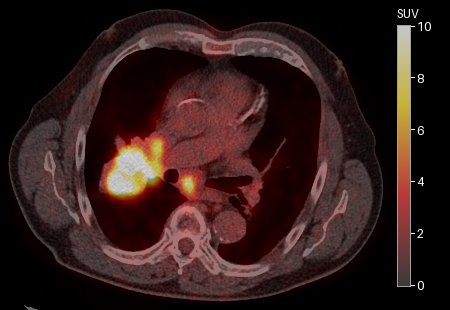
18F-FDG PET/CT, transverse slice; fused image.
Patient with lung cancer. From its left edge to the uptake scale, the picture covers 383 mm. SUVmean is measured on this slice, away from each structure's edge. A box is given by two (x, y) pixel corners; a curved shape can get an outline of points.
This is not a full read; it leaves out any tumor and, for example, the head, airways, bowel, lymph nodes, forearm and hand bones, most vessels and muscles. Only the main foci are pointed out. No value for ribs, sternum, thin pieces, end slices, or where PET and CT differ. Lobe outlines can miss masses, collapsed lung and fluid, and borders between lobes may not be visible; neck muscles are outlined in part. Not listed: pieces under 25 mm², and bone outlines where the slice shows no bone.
Chest.
Left lower lobe (218, 190)-(302, 264): SUVmean 0.8. Right lower lobe (87, 182)-(183, 251): SUVmean 0.9. Right middle lobe at (147, 73)-(179, 114) and (97, 127)-(129, 157). Left upper lobe, (234, 58)-(319, 204), SUVmean 0.7. The right upper lobe is at outline (152, 48) (186, 53) (202, 59) (202, 64) (179, 77) (179, 74) (166, 72) (153, 82) (146, 97) (156, 117) (148, 134) (130, 135) (129, 129) (117, 126) (103, 130) (96, 139) (96, 149) (110, 158) (100, 168) (97, 191) (90, 191) (86, 186) (87, 136) (104, 84) (124, 58), SUVmean 0.5. Right atrium at (166, 85)-(188, 112). The aorta is at (214, 210)-(246, 243) and (175, 102)-(206, 135), SUVmean 1.7. The pulmonary artery is at outline (226, 72) (243, 76) (250, 82) (251, 92) (226, 128) (217, 154) (200, 163) (164, 163) (164, 156) (175, 145) (206, 134) (215, 104) (201, 87) (201, 82) and (249, 188)-(260, 203), SUVmean 1.6. Left deep back muscles (186, 262)-(223, 286): SUVmean 1.0. The right deep back muscles are at (140, 259)-(176, 278), SUVmean 1.0. Left scapula: outline (344, 191) (347, 194) (344, 210) (331, 218) (327, 223) (323, 239) (307, 254) (304, 254) (307, 248) (321, 238) (323, 227) (332, 215). Right scapula: outline (48, 152) (51, 153) (55, 165) (53, 176) (56, 191) (76, 214) (77, 220) (70, 214) (67, 207) (55, 193) (53, 176) (44, 167) (45, 156). Sternum at (201, 37)-(237, 53). Vertebrae (parts of two levels): (172, 207)-(205, 231) and outline (174, 235) (190, 235) (191, 236) (199, 236) (199, 244) (198, 244) (197, 246) (199, 247) (200, 251) (202, 252) (207, 258) (208, 258) (208, 260) (211, 262) (211, 264) (213, 265) (214, 268) (216, 269) (216, 271) (217, 272) (212, 272) (211, 271) (209, 271) (209, 270) (206, 268) (206, 265) (204, 264) (202, 261) (201, 261) (201, 259) (198, 257) (197, 255) (191, 255) (192, 250) (195, 248) (195, 242) (192, 240) (192, 238) (191, 237) (189, 237) (188, 235) (184, 235) (183, 237) (181, 237) (177, 239) (177, 249) (179, 250) (179, 254) (177, 254) (176, 252) (167, 252) (166, 254) (164, 255) (163, 257) (161, 257) (159, 260) (154, 261) (153, 263) (152, 263) (151, 261) (152, 259) (155, 257) (155, 256) (159, 255) (160, 253) (165, 252) (166, 250) (174, 243) and (172, 253)-(191, 266). The right ribs are at (100, 41)-(147, 84) and (76, 131)-(83, 169) and (79, 193)-(90, 224) and outline (166, 229) (170, 233) (169, 243) (148, 262) (121, 260) (105, 251) (107, 247) (124, 252) (147, 250) (163, 238). The left ribs are at (285, 54)-(309, 77) and (311, 162)-(325, 202) and (282, 224)-(303, 253) and outline (208, 234) (210, 247) (226, 263) (236, 266) (260, 264) (267, 269) (249, 275) (231, 275) (220, 271) (202, 247) (202, 241).
An area of increased uptake lies in the chest, right of the midline, next to the right lower lobe and the right upper lobe, covering (104, 136)-(164, 200); peak above SUV 10, the top of the scale. There is a focus of increased uptake in the chest, near the midline, next to the right lower lobe (peak SUV 9.5 in this picture), at (179, 173)-(196, 198).